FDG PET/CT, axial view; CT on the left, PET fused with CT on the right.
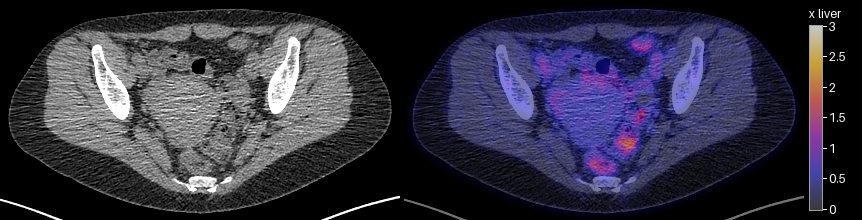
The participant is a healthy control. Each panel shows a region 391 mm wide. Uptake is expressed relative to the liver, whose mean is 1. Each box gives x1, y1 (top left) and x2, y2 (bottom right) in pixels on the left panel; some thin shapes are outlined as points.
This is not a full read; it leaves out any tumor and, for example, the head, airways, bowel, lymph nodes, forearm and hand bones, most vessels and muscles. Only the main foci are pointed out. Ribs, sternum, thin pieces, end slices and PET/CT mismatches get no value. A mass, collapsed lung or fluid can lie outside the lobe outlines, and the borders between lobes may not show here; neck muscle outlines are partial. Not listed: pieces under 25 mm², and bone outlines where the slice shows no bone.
Pelvic level.
On this slice:
Left external iliac artery: x1=247 y1=51 x2=258 y2=61
Right external iliac artery: x1=133 y1=52 x2=143 y2=64
Left external iliac vein: x1=244 y1=62 x2=256 y2=79
Right external iliac vein: x1=137 y1=63 x2=149 y2=79
Left gluteus maximus: outline 344,99 347,100 346,119 335,130 293,148 263,172 244,176 245,165 262,143 277,131 306,122; about 0.2 x liver
Right gluteus maximus: outline 50,111 143,146 169,177 173,187 153,181 115,156 63,138 48,121; about 0.2 x liver
Left gluteus medius: x1=285 y1=37 x2=346 y2=122; about 0.3 x liver
Right gluteus medius: x1=48 y1=49 x2=92 y2=121; about 0.2 x liver
Left gluteus minimus: x1=293 y1=40 x2=318 y2=101; about 0.3 x liver
Right gluteus minimus: outline 76,46 86,49 90,78 109,113 91,104 77,84 73,56; about 0.3 x liver
Left iliopsoas muscle: x1=256 y1=25 x2=300 y2=76; about 0.4 x liver
Right iliopsoas muscle: x1=90 y1=34 x2=133 y2=84; about 0.3 x liver
Left iliac bone: x1=268 y1=37 x2=300 y2=113; about 0.6 x liver
Right iliac bone: x1=91 y1=45 x2=129 y2=119; about 0.5 x liver
Sacrum: x1=173 y1=176 x2=218 y2=192 and x1=220 y1=177 x2=230 y2=182; about 0.4 x liver